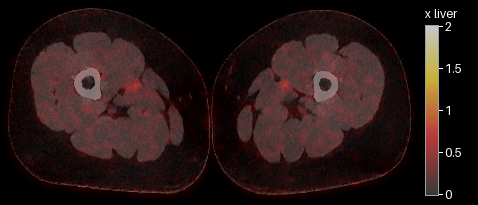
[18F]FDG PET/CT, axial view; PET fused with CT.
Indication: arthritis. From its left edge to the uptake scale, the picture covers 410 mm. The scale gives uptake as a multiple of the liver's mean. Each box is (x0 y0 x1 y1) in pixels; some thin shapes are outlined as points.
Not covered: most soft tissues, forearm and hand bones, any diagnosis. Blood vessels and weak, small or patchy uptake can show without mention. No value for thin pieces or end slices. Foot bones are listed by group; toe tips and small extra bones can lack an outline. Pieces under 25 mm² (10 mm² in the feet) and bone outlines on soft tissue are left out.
Thighs.
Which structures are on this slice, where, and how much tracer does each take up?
[{"structure": "left femur", "location": "(313 69 338 100)", "uptake": "mean uptake 0.1 times the liver's"}, {"structure": "right femur", "location": "(73 67 100 99)", "uptake": "mean uptake 0.1 times the liver's"}]